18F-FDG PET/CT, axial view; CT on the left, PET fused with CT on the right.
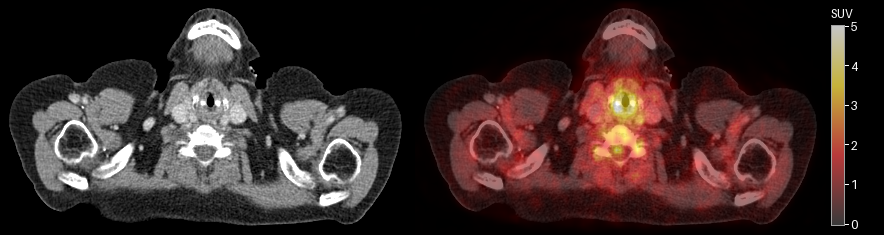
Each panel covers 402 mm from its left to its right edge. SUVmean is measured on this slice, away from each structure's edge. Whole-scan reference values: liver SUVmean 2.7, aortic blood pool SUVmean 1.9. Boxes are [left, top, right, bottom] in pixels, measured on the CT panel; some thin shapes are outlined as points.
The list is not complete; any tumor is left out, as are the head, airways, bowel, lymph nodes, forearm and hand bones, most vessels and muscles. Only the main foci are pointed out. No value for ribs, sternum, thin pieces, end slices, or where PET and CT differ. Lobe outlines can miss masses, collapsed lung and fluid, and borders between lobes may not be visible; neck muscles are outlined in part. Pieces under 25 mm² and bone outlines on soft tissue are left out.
Level of the lower cervical spine.
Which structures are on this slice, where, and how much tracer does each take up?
On this slice:
- Right thyroid lobe: [185, 100, 190, 108]
- Left deep back muscles (part): [211, 161, 234, 185]; SUVmean 1.8
- Right deep back muscles (part): [169, 158, 194, 183]; SUVmean 1.6
- Left clavicle: [279, 151, 314, 184]; SUVmean 1.0
- Right clavicle: [95, 147, 131, 175]; SUVmean 1.1
- Left humerus: [319, 138, 360, 185]; SUVmean 0.6
- Right humerus: [55, 120, 96, 165]; SUVmean 0.7
- Left scapula: [320, 191, 345, 205]
- Right scapula: [62, 172, 87, 189]
- Cervical vertebrae (parts of two levels): [197, 126, 213, 132] and [180, 130, 230, 157] and [202, 161, 210, 165]
A focus of increased uptake lies at the level of the lower neck, near the midline, in front of the spine, at [197, 94, 220, 114]; peak above SUV 5, the top of the scale.